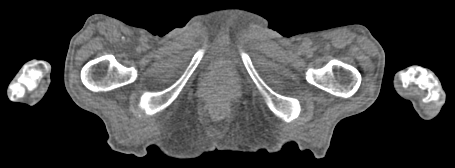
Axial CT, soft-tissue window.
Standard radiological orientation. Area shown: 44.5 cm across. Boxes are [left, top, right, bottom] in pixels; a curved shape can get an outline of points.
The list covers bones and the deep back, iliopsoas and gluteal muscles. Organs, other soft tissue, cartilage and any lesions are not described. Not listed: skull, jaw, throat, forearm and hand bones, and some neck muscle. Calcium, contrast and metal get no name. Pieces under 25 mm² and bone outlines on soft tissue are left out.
Pelvis.
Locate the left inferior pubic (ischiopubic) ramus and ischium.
Outline 241,50 248,54 255,72 267,87 285,98 297,99 300,107 297,117 285,121 270,109 244,66.
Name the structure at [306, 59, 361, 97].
Left femur.
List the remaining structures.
Right femur: [80, 54, 136, 91]
Right inferior pubic (ischiopubic) ramus and ischium: outline 202,48 200,61 174,100 157,112 145,112 141,107 142,94 157,93 175,84 196,51
Left gluteus maximus: [293, 104, 352, 143]
Right gluteus maximus: [87, 98, 163, 141]